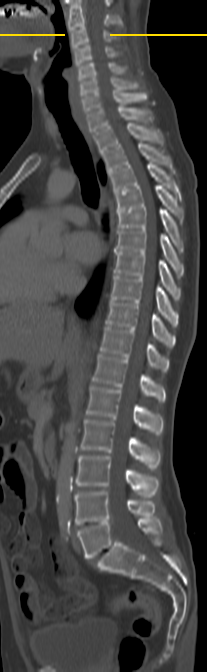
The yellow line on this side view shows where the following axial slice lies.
The line crosses the C3 vertebral body.
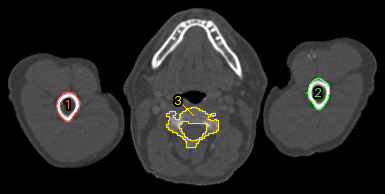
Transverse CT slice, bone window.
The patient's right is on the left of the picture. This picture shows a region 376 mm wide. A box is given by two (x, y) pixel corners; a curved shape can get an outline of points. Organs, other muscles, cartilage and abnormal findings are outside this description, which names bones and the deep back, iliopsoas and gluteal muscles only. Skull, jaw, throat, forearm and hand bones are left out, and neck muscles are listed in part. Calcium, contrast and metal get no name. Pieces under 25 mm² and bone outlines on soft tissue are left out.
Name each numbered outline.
1: right humerus
2: left humerus
3: C3 vertebra